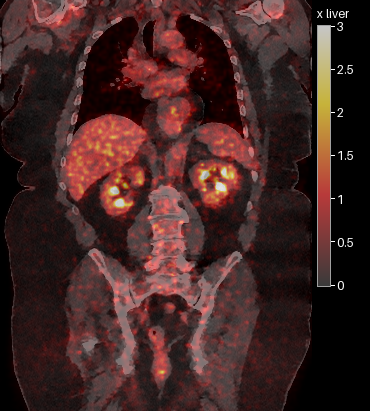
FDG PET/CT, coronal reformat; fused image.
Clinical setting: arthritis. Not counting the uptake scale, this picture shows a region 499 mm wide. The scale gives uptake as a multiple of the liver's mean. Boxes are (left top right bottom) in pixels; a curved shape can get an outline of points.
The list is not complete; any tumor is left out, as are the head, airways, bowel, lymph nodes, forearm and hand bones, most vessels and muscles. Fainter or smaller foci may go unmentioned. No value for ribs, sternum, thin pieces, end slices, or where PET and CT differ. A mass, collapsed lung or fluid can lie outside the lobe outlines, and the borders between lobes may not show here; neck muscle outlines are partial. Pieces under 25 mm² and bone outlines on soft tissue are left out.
The plane lies in the middle of the trunk.
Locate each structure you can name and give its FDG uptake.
The left adrenal is at (196 149 199 153). Right adrenal: (140 145 145 153). Left kidney (189 159 237 203): about 1.5 x liver. Right kidney (100 165 143 214): about 1.4 x liver. The liver is at (63 112 143 200), here 1.1 times the whole liver's mean. Lower lobe of the left lung, (193 86 242 134), about 0.2 x liver. Lower lobe of the right lung (74 86 148 130): about 0.2 x liver. The middle lobe of the right lung is at (80 74 134 104), about 0.3 x liver. The upper lobe of the left lung is at (177 15 235 98), about 0.2 x liver. The upper lobe of the right lung is at (83 16 137 81), about 0.2 x liver. The spleen is at (196 122 249 166), about 0.8 x liver. The left atrium is at (147 72 180 94), about 0.9 x liver. Aorta (164 142 182 176) and (161 30 182 46): about 0.7 x liver. Pulmonary artery (131 61 156 75) and (169 50 189 64): about 0.9 x liver. Left gluteus maximus, (204 312 254 410), about 0.2 x liver. Right gluteus maximus (86 370 119 408): about 0.2 x liver. Left gluteus medius, (216 261 253 320), about 0.2 x liver. Right gluteus medius, (70 256 106 329), about 0.3 x liver. The left psoas muscle is at (183 197 203 250), about 0.2 x liver. Left iliacus muscle (205 265 219 278): about 0.1 x liver. Right psoas muscle (129 205 148 256): about 0.2 x liver. Right iliacus muscle, (106 257 126 279), about 0.3 x liver. Left iliac bone and ischium outline 234,251 240,252 242,258 235,262 213,294 211,310 204,322 202,333 198,340 201,355 207,360 207,363 202,367 200,374 197,374 194,370 196,360 193,356 191,342 202,318 202,312 194,304 199,299 204,281 210,284 217,281: about 0.4 x liver. The right iliac bone and ischium are at outline 91,247 94,247 99,252 108,273 115,281 122,282 124,279 127,280 127,289 132,306 125,311 125,320 134,341 128,362 132,369 128,374 123,374 121,365 116,363 115,360 121,355 126,342 121,334 114,308 114,292 93,259 87,254, about 0.4 x liver. Sacrum, (128 274 201 304), about 0.5 x liver. Right femur: (82 337 95 354). Left humerus, (262 0 284 18), about 0.4 x liver. Right humerus, (32 0 62 21), about 0.4 x liver. Left scapula (236 0 270 23): about 0.4 x liver. The right scapula is at outline 63,0 85,0 85,3 76,10 69,6 57,21 55,19 62,10, about 0.5 x liver. Vertebrae (parts of six levels), (152 0 160 5) and (152 186 174 191) and (147 195 182 216) and (149 217 183 238) and (152 239 184 258) and (145 255 193 275), about 0.7 x liver. The right ribs are at (110 16 121 23) and (93 31 102 38) and (84 46 90 53) and (79 61 85 69) and (77 77 81 86) and (74 95 79 104) and (71 112 76 124) and (66 134 71 144) and (61 157 64 166) and (60 182 64 189) and (72 206 78 213). Left ribs at (190 14 201 20) and (210 26 220 31) and (223 40 229 46) and (230 56 235 64) and (233 72 239 81) and (236 89 242 98) and (239 105 243 114) and (243 126 246 136) and (249 147 252 155) and (251 171 256 181) and (247 201 251 210).
Increased uptake in or close to the left kidney lies at (199 170 209 180), (215 181 225 193) and (221 167 232 178); highest among them: peak above the display maximum of 3 x liver. On PET there is increased uptake at (108 186 118 194), (113 199 126 206) and (123 184 126 186), in or next to the right kidney (highest among them: peak above the display maximum of 3 x liver).